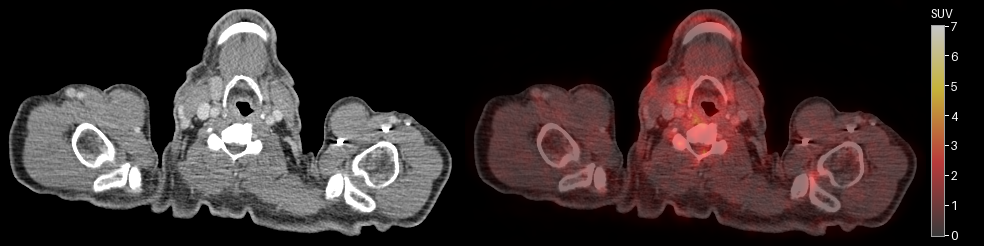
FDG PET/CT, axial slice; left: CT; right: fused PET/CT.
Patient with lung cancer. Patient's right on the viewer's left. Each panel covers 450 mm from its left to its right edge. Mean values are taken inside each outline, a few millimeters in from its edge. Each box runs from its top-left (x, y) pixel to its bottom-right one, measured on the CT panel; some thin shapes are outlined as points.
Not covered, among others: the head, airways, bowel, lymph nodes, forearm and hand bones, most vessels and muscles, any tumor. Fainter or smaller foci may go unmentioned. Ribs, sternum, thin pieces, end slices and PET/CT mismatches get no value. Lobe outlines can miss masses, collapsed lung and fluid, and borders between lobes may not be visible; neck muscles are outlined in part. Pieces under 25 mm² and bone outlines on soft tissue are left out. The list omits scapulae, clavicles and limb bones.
Level of the middle cervical spine.
On this slice:
- Cervical vertebrae (parts of two levels): (226, 124) to (249, 140) and outline (249, 129) (249, 142) (258, 140) (261, 143) (257, 154) (245, 153) (232, 159) (223, 149) (210, 148) (207, 143) (212, 134) (221, 141) (222, 132) (225, 131) (232, 140) (222, 140) (221, 143) (230, 155) (238, 155) (247, 148) (246, 143) (239, 143) (238, 140) (243, 140)
There is a focus of increased uptake at the level of the middle of the neck, near the midline, next to the spine (SUV up to 3.4 here), at (236, 148) to (242, 154). Focal uptake at the level of the middle of the neck, near the midline, next to the spine, at (222, 111) to (241, 127): SUV up to 3.3 here. There is a focus of increased uptake at the level of the middle of the neck, right of the midline, in front of the spine (SUV up to 3.2 here), at (209, 87) to (225, 104). Uptake next to a vertebra can come from degenerative change or muscle, though infection, inflammation or a tumor can look alike.